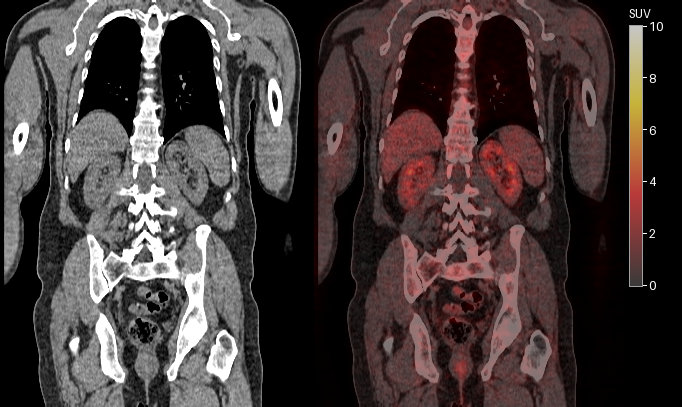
[18F]FDG PET/CT, coronal reformat; left: CT; right: fused PET/CT.
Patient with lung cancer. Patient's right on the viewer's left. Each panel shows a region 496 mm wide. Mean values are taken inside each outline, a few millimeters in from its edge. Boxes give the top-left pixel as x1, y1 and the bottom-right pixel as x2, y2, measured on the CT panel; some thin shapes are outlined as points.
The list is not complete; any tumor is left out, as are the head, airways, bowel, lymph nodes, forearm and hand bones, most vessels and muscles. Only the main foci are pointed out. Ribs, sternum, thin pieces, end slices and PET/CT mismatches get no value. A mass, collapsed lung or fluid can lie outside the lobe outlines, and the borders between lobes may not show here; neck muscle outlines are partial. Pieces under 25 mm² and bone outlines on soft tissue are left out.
The plane lies in the back part of the trunk.
Structures:
- Left kidney: x1=165 y1=141 x2=207 y2=203; SUVmean 2.5
- Right kidney: x1=82 y1=154 x2=120 y2=207; SUVmean 2.2
- Liver: x1=65 y1=111 x2=127 y2=183; SUVmean 1.8
- Left lower lobe: x1=161 y1=49 x2=224 y2=142; SUVmean 0.5
- Right lower lobe: x1=77 y1=47 x2=140 y2=134; SUVmean 0.4
- Left upper lobe: x1=161 y1=15 x2=212 y2=72; SUVmean 0.4
- Right upper lobe: x1=91 y1=17 x2=141 y2=61; SUVmean 0.4
- Spleen: x1=185 y1=126 x2=229 y2=187; SUVmean 1.4
- Aorta: x1=150 y1=81 x2=153 y2=87
- Left deep back muscles: x1=157 y1=0 x2=175 y2=12; SUVmean 0.9
- Right deep back muscles: x1=110 y1=210 x2=131 y2=243 and x1=131 y1=0 x2=150 y2=10; SUVmean 0.9
- Right gluteus maximus: x1=51 y1=289 x2=64 y2=346 and outline 58,351 62,354 62,359 64,360 64,372 67,380 75,392 75,400 73,402 68,402 63,395 63,379 57,361; SUVmean 0.6
- Left gluteus medius: x1=208 y1=234 x2=239 y2=329; SUVmean 0.7
- Right gluteus medius: x1=63 y1=236 x2=87 y2=322; SUVmean 0.7
- Left gluteus minimus: x1=206 y1=279 x2=217 y2=325; SUVmean 0.7
- Left iliacus: x1=184 y1=242 x2=196 y2=267
- Left psoas: x1=160 y1=169 x2=177 y2=194
- Right psoas: x1=118 y1=163 x2=130 y2=185
- Left ilium, acetabulum and ischium: outline 204,223 210,227 206,242 205,269 203,270 202,303 206,327 197,342 183,354 174,378 169,380 167,369 176,359 178,332 190,301 185,281 189,274 195,274 198,271 202,262 202,251 197,243 196,236 197,227; SUVmean 1.1
- Right hip bone: x1=95 y1=311 x2=123 y2=382; SUVmean 1.1
- Right ilium: x1=86 y1=234 x2=108 y2=303; SUVmean 1.5
- Sacrum: x1=101 y1=251 x2=177 y2=288; SUVmean 1.6
- Left femur: x1=206 y1=330 x2=236 y2=382; SUVmean 0.5
- Right femur: x1=70 y1=338 x2=78 y2=353
- Left humerus: x1=268 y1=79 x2=281 y2=127; SUVmean 0.5
- Right humerus: x1=13 y1=122 x2=27 y2=155; SUVmean 0.7
- Left scapula: outline 202,0 213,0 211,2 212,5 220,9 227,17 231,33 234,34 236,32 239,34 237,40 229,40 227,35 228,24 222,13 219,10 208,7
- Right scapula: outline 84,0 97,1 84,11 78,21 75,30 75,46 71,53 66,53 65,49 67,45 74,38 73,28 81,16 82,11 87,7 87,2; SUVmean 1.0
- Vertebrae (parts of 14 levels): x1=146 y1=6 x2=161 y2=14 and outline 132,9 140,11 143,15 149,15 147,27 150,30 155,30 159,25 157,15 162,17 167,15 167,18 160,24 160,35 158,33 145,33 143,31 145,23 140,20 and x1=141 y1=34 x2=159 y2=52 and x1=141 y1=51 x2=156 y2=65 and x1=146 y1=66 x2=152 y2=67 and x1=143 y1=99 x2=151 y2=104 and x1=138 y1=105 x2=158 y2=121 and x1=132 y1=122 x2=158 y2=140 and x1=131 y1=141 x2=159 y2=160 and x1=133 y1=163 x2=139 y2=177 and x1=150 y1=163 x2=155 y2=175 and outline 133,184 136,186 136,194 142,193 143,197 149,192 153,184 157,188 163,189 163,192 152,199 152,215 144,198 139,211 135,213 136,201 133,195 120,192 122,189 131,188 and x1=128 y1=203 x2=133 y2=213 and x1=154 y1=203 x2=175 y2=215 and x1=135 y1=212 x2=154 y2=232 and x1=155 y1=219 x2=159 y2=232 and x1=129 y1=221 x2=132 y2=230 and x1=168 y1=227 x2=172 y2=232 and x1=131 y1=231 x2=158 y2=247 and outline 159,238 164,246 169,246 173,240 175,242 174,247 161,247 154,254 148,246 150,246 153,249 158,248 and x1=125 y1=246 x2=141 y2=254; SUVmean 1.9
- Right ribs: outline 125,9 132,11 134,18 118,14 98,27 98,24 104,17 107,15 113,15 118,11 124,11 and x1=140 y1=28 x2=142 y2=33 and x1=89 y1=34 x2=97 y2=44 and x1=84 y1=51 x2=90 y2=61 and x1=82 y1=69 x2=86 y2=82 and x1=77 y1=90 x2=83 y2=102 and x1=72 y1=114 x2=76 y2=127 and x1=65 y1=139 x2=69 y2=153 and x1=65 y1=176 x2=67 y2=188
- Left ribs: x1=169 y1=11 x2=182 y2=20 and x1=202 y1=21 x2=214 y2=35 and x1=212 y1=39 x2=219 y2=52 and x1=214 y1=58 x2=219 y2=70 and x1=216 y1=77 x2=221 y2=91 and x1=220 y1=101 x2=224 y2=117 and x1=225 y1=128 x2=228 y2=140 and x1=232 y1=158 x2=235 y2=170 and x1=226 y1=193 x2=230 y2=202
Increased uptake in or close to the left kidney lies at x1=194 y1=165 x2=197 y2=172; peak SUV 4.7 in this picture. On PET there is increased uptake at x1=94 y1=171 x2=97 y2=173, in or next to the right kidney (peak SUV 4.6 in this picture).